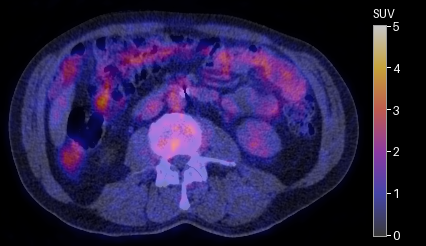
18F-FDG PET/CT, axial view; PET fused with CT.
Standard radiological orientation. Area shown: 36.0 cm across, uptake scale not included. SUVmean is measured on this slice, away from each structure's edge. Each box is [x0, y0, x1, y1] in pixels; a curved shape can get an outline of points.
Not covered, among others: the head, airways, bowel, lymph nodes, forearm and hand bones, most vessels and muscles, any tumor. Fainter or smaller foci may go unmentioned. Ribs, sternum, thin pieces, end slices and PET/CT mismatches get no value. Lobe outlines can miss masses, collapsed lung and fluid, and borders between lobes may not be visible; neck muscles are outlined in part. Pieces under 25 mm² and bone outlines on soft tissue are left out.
Abdominal level.
Structures:
- Left kidney: [236, 120, 280, 156]
- Liver: [48, 85, 73, 146]
- Aorta: [167, 91, 186, 110]; SUVmean about 2.1
- Inferior vena cava: [142, 99, 161, 118]; SUVmean about 2.0
- Left deep back muscles: [191, 170, 264, 220]; SUVmean about 0.7
- Right deep back muscles: [102, 182, 178, 221]; SUVmean about 0.7
- Left psoas: [210, 127, 240, 158]; SUVmean about 0.8
- Right psoas: [125, 130, 149, 169]; SUVmean about 0.9
- Vertebrae (parts of two levels): [150, 113, 235, 186] and [185, 168, 201, 183] and [164, 170, 177, 186] and [181, 187, 189, 209]; SUVmean about 1.2